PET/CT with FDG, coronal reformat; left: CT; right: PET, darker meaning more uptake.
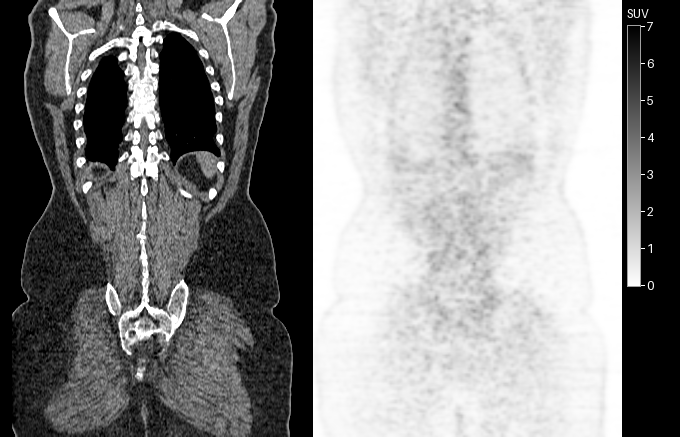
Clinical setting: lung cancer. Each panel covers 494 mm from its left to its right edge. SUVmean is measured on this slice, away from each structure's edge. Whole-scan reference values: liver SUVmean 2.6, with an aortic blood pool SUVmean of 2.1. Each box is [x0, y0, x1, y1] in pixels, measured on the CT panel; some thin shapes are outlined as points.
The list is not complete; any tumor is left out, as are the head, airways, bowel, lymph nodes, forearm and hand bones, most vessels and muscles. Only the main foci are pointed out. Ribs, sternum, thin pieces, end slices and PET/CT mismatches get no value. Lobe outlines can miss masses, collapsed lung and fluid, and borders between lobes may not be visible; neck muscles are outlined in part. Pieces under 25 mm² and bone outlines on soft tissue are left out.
The plane lies in the back part of the trunk.
On this slice:
- Left lower lobe: [158, 41, 218, 162]; SUVmean 0.6, well below the liver
- Right lower lobe: [83, 68, 126, 166]; SUVmean 0.7, well below the liver
- Left upper lobe: outline 174,32 189,43 196,57 199,58 201,67 187,57 183,57 172,42 168,40 163,42 169,34
- Right upper lobe: [92, 56, 116, 78]
- Spleen: [196, 152, 215, 177]; SUVmean 1.6, below the liver
- Left deep back muscles: [147, 176, 195, 305] and [143, 0, 164, 25]; SUVmean 1.4
- Right deep back muscles: [91, 171, 140, 308] and [115, 0, 135, 35]; SUVmean 1.3
- Left gluteus maximus: [157, 289, 248, 436]; SUVmean 0.8
- Right gluteus maximus: [54, 287, 126, 430]; SUVmean 0.7
- Left ilium: [168, 279, 187, 327]; SUVmean 1.7
- Right ilium: [105, 283, 120, 314]; SUVmean 1.4
- Sacrum and coccyx: outline 143,293 148,298 146,302 148,306 162,309 171,317 172,333 167,340 166,334 161,331 153,331 148,337 136,338 128,345 130,353 127,353 121,344 119,319 123,313 130,309 132,311 140,305 and [136, 368, 142, 378]; SUVmean 1.5
- Left scapula: outline 235,0 240,1 226,23 226,33 234,71 232,95 229,98 228,94 232,87 233,77 227,39 221,24 212,20 207,22 203,15 205,13 211,19 215,17 219,19; SUVmean 1.0
- Right scapula: outline 50,8 55,9 62,27 69,34 77,34 80,30 93,30 90,33 80,33 71,41 67,64 70,88 68,93 65,83 65,66 69,41 50,16; SUVmean 0.9
- Vertebrae (parts of 17 levels): [136, 4, 140, 10] and [136, 15, 143, 23] and [153, 21, 161, 31] and [120, 26, 122, 29] and [132, 26, 151, 38] and [121, 38, 138, 50] and [143, 38, 153, 46] and [129, 49, 136, 61] and [145, 49, 150, 67] and [131, 68, 154, 83] and [131, 84, 154, 98] and [132, 99, 154, 115] and [133, 116, 140, 128] and [145, 116, 154, 128] and [133, 131, 139, 143] and [149, 133, 154, 143] and [127, 146, 158, 175] and [130, 167, 134, 179] and [153, 173, 156, 179] and [141, 178, 146, 194] and [141, 203, 145, 218] and [138, 221, 144, 237] and [141, 240, 145, 258] and [143, 259, 147, 277] and [141, 279, 147, 292]; SUVmean 1.8
- Right ribs: outline 116,38 120,41 119,46 112,46 104,52 98,53 93,59 89,59 90,54 and [118, 53, 126, 59] and [125, 64, 131, 76] and [82, 69, 90, 80] and [129, 79, 131, 89] and [77, 88, 84, 97] and [129, 98, 131, 106] and [75, 103, 81, 113] and [127, 113, 132, 121] and [74, 120, 81, 130] and [126, 129, 131, 140] and [76, 139, 82, 147] and [120, 152, 127, 160] and [77, 158, 83, 166] and [82, 182, 90, 192]
- Left ribs: outline 163,23 173,24 179,30 190,30 195,34 196,40 189,35 186,35 182,31 166,29 163,27 and [155, 36, 162, 42] and [200, 51, 207, 59] and [151, 51, 156, 57] and [152, 64, 157, 72] and [206, 66, 213, 74] and [154, 79, 156, 89] and [212, 83, 218, 91] and [216, 96, 222, 104] and [216, 113, 220, 121] and [155, 113, 158, 121] and [155, 129, 161, 138] and [216, 135, 222, 143] and [160, 152, 168, 158] and [218, 163, 223, 172] and [209, 188, 215, 198] and [181, 189, 190, 196]